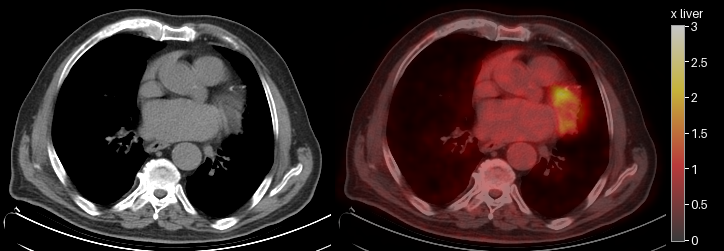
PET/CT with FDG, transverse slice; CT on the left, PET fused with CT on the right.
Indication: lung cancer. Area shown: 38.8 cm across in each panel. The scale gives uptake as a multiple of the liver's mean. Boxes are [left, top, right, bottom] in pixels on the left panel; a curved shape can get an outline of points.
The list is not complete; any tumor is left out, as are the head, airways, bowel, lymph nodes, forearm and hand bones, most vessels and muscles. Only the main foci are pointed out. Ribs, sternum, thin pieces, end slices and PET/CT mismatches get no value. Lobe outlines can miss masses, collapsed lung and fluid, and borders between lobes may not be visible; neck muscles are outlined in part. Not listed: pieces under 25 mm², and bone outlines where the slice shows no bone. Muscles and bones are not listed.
The slice passes through the chest.
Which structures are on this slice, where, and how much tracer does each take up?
The left lower lobe is at [186, 150, 269, 217], mean uptake 0.2 times the liver's. Right lower lobe, [52, 114, 146, 204] and [127, 124, 133, 127], mean uptake 0.3 times the liver's. Right middle lobe, [54, 43, 147, 124], mean uptake 0.2 times the liver's. The left upper lobe is at outline 222,47 248,59 264,90 272,129 270,167 224,149 227,142 240,139 252,131 259,118 259,109 258,99 252,88 245,82 233,61 221,50, mean uptake 0.2 times the liver's. Right upper lobe at [99, 35, 161, 54]. Myocardium, [218, 96, 242, 128], peak uptake 2.2 times the liver's mean. Left atrium [146, 100, 219, 140]: mean uptake 0.8 times the liver's. Right atrium: [141, 62, 160, 92]. Right ventricle: [194, 57, 224, 83]. Aorta, [160, 63, 196, 94] and [172, 143, 201, 171], mean uptake 0.8 times the liver's.